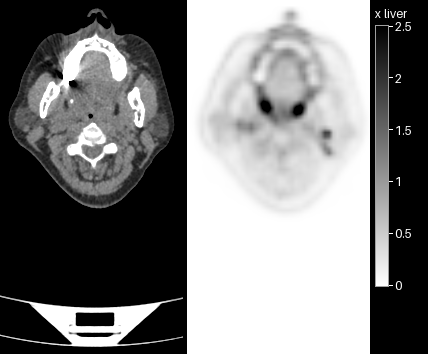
FDG PET/CT, transverse slice; CT on the left, PET in inverted gray scale on the right.
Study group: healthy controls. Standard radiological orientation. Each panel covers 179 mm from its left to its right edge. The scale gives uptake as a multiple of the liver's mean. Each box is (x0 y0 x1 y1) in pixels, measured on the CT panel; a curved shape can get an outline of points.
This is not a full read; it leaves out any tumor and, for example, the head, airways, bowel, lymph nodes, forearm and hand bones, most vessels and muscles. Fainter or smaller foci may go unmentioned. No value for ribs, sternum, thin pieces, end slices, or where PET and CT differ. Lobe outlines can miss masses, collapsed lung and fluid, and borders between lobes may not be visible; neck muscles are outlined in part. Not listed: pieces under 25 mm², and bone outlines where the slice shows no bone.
Level of the upper cervical spine.
Anatomy and uptake:
Cervical vertebrae (parts of two levels): (83 124 101 135) and outline 82,133 82,137 92,144 80,144 81,153 88,159 98,158 102,154 102,157 95,162 93,167 79,153 75,155 68,153 68,145 76,144 79,141 77,136 and (96 136 106 143) and (103 144 116 152)
There is a focus of increased uptake at the level of the upper neck, right of the midline, in front of the spine (peak over 2.5 x liver, where the scale ends), at (71 87 90 121). Focal uptake at the level of the upper neck, left of the midline, in front of the spine, at (95 100 118 118): peak over 2.5 x liver, where the scale ends. Focal uptake at the level of the upper neck, far left of the midline, at (136 131 143 137): peak uptake 1.9 times the liver's mean.